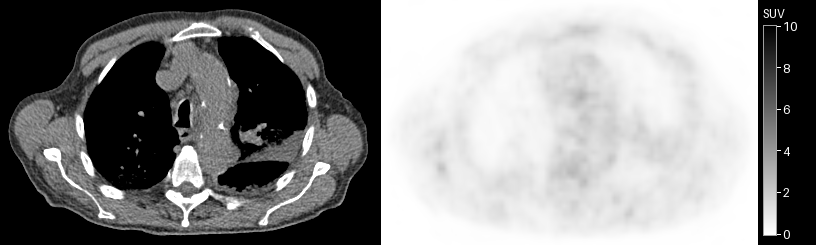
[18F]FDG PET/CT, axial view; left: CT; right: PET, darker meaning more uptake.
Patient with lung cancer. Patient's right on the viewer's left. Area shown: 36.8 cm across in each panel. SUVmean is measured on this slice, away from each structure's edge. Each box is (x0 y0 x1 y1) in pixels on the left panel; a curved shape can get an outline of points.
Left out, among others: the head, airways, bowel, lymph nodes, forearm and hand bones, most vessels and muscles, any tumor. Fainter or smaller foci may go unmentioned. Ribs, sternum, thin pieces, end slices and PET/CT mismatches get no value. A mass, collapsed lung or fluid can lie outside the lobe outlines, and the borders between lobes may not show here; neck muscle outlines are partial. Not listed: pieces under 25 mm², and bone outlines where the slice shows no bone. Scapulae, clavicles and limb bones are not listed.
Thoracic level.
The left lower lobe is at (219 168 259 190). Left upper lobe (219 37 305 144) and (234 160 287 186) and (237 139 266 160): SUVmean 0.5. The right upper lobe is at (85 43 178 187), SUVmean 0.5. The aorta is at (192 56 235 175), SUVmean 1.5. Left deep back muscles (192 203 225 222): SUVmean 1.0. The right deep back muscles are at (148 200 181 221), SUVmean 0.7. The sternum is at (173 22 219 40). The vertebrae (parts of two levels) are at (183 146 193 152) and (172 153 202 187) and outline 168,191 173,191 186,199 198,196 203,191 207,193 207,198 188,211 185,217 187,226 183,226 185,213 182,208 165,195, SUVmean 2.1. Right ribs: (99 60 114 82) and (77 116 82 138) and (82 153 93 175) and (102 187 122 198). Left ribs: (252 33 282 61) and (308 86 315 107) and (302 128 312 155) and (276 173 292 190) and (206 187 221 198) and (226 199 243 208).